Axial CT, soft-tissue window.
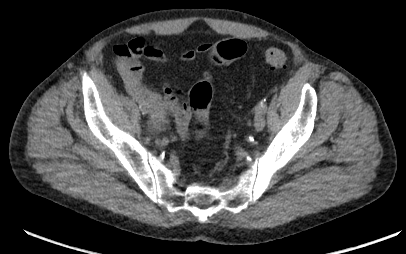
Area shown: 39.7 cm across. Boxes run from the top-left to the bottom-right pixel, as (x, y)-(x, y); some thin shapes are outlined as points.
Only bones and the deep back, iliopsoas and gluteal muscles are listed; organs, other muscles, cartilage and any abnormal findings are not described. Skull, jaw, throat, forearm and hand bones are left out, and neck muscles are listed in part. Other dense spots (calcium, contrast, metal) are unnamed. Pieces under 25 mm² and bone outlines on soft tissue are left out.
Pelvis.
Left iliac bone at outline (306, 85) (313, 88) (316, 95) (310, 135) (272, 174) (264, 190) (254, 199) (258, 162) (297, 111). Right iliac bone at outline (83, 73) (91, 80) (105, 116) (145, 151) (155, 184) (153, 198) (143, 191) (116, 154) (91, 130) (84, 109). Sacrum: outline (148, 155) (159, 160) (172, 173) (172, 187) (182, 194) (191, 185) (213, 188) (221, 193) (229, 191) (256, 163) (251, 199) (237, 212) (222, 207) (204, 220) (186, 208) (171, 211) (158, 199). Left gluteus maximus at (244, 166)-(371, 226). Right gluteus maximus: (37, 161)-(166, 224). The left gluteus medius is at (296, 89)-(376, 169). The right gluteus medius is at outline (54, 90) (61, 95) (59, 121) (63, 128) (80, 145) (114, 165) (116, 171) (80, 159) (42, 159) (31, 153) (29, 132) (34, 111) (41, 99). Left gluteus minimus: (300, 86)-(337, 153). The right gluteus minimus is at outline (70, 82) (77, 86) (85, 123) (107, 147) (109, 154) (85, 143) (68, 123) (62, 93). The left iliopsoas muscle is at (265, 66)-(314, 130). The right iliopsoas muscle is at (93, 73)-(138, 133).